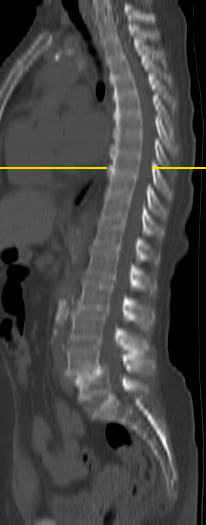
Sagittal CT along the spine; the yellow line, broken over the vertebra, marks the level of the next picture.
The slice is at T9.
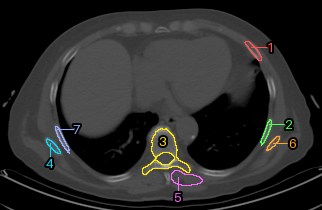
Axial CT, bone window.
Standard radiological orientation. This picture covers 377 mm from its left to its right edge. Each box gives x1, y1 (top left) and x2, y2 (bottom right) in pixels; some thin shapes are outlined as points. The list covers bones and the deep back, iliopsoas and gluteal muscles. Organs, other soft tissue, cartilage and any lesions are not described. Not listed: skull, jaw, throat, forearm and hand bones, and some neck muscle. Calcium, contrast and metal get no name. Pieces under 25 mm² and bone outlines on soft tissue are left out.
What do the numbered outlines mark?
1: left 6th rib
2: left 8th rib
3: T9 vertebra
4: right scapula
5: left deep back muscles
6: left scapula
7: right 8th rib
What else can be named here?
Part of T8: x1=165 y1=173 x2=169 y2=183
Left 7th rib: x1=267 y1=78 x2=274 y2=98
Left 9th rib: x1=199 y1=169 x2=230 y2=176
Right 6th rib: x1=62 y1=47 x2=76 y2=65
Right 7th rib: x1=50 y1=82 x2=56 y2=103
Right 9th rib: x1=105 y1=173 x2=130 y2=181
Sternum: x1=157 y1=27 x2=165 y2=31
Right deep back muscles: x1=128 y1=171 x2=163 y2=187